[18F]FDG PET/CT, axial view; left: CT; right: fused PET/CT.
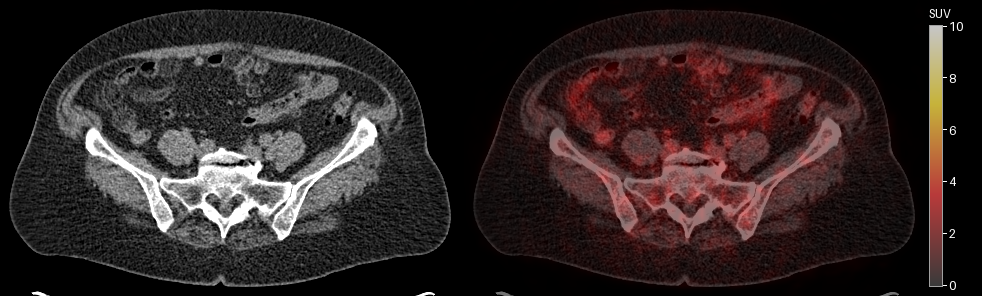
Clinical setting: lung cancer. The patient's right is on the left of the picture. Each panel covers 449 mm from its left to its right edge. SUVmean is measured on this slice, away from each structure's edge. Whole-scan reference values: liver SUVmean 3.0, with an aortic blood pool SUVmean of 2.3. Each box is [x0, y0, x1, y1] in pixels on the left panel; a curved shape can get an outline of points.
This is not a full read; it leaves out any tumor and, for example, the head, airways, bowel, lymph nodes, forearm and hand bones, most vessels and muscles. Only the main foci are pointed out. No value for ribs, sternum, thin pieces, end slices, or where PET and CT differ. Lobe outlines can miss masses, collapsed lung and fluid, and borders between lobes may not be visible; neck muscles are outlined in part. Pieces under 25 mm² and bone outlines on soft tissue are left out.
Pelvic level.
Left iliac artery at [259, 133, 271, 144]. Right iliac artery: [201, 139, 212, 146]. The left iliac vein is at [242, 144, 261, 158]. Right iliac vein at [196, 145, 211, 157]. The left deep back muscles are at [230, 224, 269, 249], SUVmean 1.0. The right deep back muscles are at [176, 219, 217, 246], SUVmean 1.0. Left gluteus maximus [304, 215, 338, 231]: SUVmean 0.7. Left gluteus medius, [302, 147, 380, 215], SUVmean 0.8. The right gluteus medius is at [84, 156, 148, 209], SUVmean 0.9. Left psoas [264, 133, 303, 166]: SUVmean 1.1. The left iliacus is at outline 350,127 351,138 340,154 320,168 296,177 295,173 313,156 335,144, SUVmean 0.7. Right psoas, [159, 130, 194, 161], SUVmean 1.0. The right iliacus is at outline 118,149 129,150 144,156 160,172 155,174 139,168 137,164 127,160, SUVmean 0.9. Left ilium, outline 361,116 374,124 374,140 365,151 338,164 306,190 288,235 279,240 272,228 273,218 289,200 292,185 340,155, SUVmean 1.5. The right ilium is at outline 92,127 122,158 154,176 158,192 174,219 165,232 159,229 153,217 141,182 114,161 87,149 85,135, SUVmean 1.5. Sacrum, [159, 164, 291, 237], SUVmean 1.6.